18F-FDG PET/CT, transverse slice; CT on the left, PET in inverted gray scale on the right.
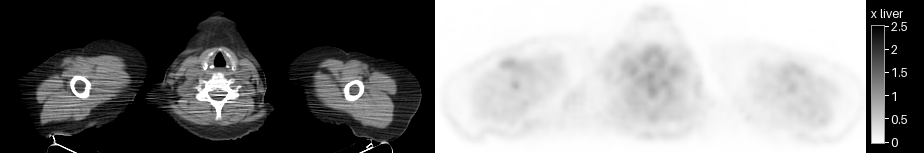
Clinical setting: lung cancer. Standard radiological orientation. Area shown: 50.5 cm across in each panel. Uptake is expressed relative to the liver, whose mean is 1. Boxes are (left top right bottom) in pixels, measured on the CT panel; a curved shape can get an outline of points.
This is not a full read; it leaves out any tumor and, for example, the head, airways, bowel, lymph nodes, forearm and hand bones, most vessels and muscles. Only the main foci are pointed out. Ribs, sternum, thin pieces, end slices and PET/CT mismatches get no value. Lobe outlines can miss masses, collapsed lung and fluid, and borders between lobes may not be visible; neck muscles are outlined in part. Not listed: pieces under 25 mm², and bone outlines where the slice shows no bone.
Middle of the neck.
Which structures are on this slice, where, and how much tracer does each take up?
[{"structure": "left paraspinal muscles (part)", "location": "(224 105 240 119)"}, {"structure": "right paraspinal muscles (part)", "location": "(194 106 209 118)"}, {"structure": "left humerus", "location": "(345 80 364 100)", "uptake": "about 0.5 x liver"}, {"structure": "right humerus", "location": "(70 76 89 97)", "uptake": "about 0.6 x liver"}, {"structure": "cervical vertebra", "location": "outline 213,76 232,80 228,86 231,90 239,86 238,95 221,106 219,118 216,118 216,108 208,100 199,100 196,96 199,92 196,88 199,81 207,82"}]